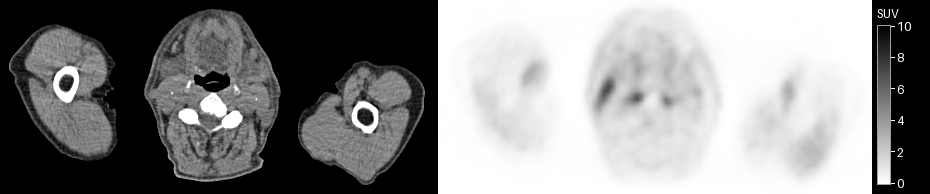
[18F]FDG PET/CT, transverse slice; left: CT; right: PET, darker meaning more uptake.
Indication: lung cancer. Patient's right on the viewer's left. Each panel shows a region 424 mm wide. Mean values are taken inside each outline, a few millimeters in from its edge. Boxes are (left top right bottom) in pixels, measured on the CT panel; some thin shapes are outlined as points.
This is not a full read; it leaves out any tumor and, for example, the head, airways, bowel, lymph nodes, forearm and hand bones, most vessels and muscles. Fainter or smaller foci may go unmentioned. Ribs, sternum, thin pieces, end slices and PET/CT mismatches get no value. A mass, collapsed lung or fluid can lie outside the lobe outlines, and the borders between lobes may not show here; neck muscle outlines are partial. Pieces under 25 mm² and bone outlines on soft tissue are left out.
Level of the middle cervical spine.
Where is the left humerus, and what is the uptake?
At (352 101 377 132); SUVmean 0.6.
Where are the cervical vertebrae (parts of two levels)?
At (200 93 224 115) and (179 108 196 118) and (223 112 239 121) and (183 115 199 124) and (223 116 241 127).
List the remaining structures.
Right humerus: (54 66 78 102); SUVmean 0.7
There is a focus of increased uptake in the middle of the neck, far right of the midline (peak SUV 7.0 in this picture), at (156 67 183 112). There is a focus of increased uptake in the middle of the neck, right of the midline, next to the spine (peak SUV 6.8 in this picture), at (184 84 207 106). There is a focus of increased uptake in the middle of the neck, left of the midline, next to the spine (peak SUV 5.2 in this picture), at (223 92 241 108). Focal uptake in the middle of the neck, right of the midline, in front of the spine, at (191 54 206 80): peak SUV 3.8 in this picture. There is a focus of increased uptake in the middle of the neck, left of the midline, in front of the spine (peak SUV 3.2 in this picture), at (226 52 235 79). There is a focus of increased uptake in the right arm or shoulder (peak SUV 3.2 in this picture), at (86 65 98 82).